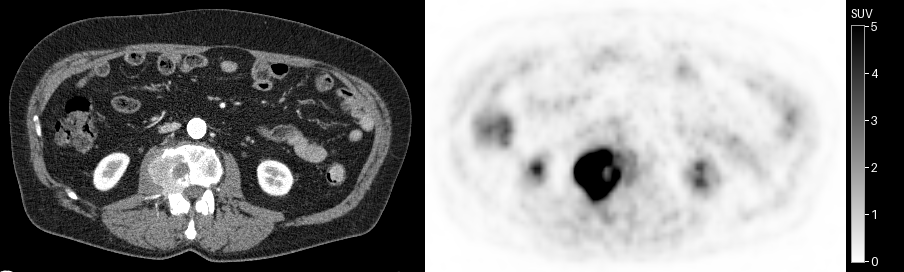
18F-FDG PET/CT, transverse slice; CT on the left, PET in inverted gray scale on the right.
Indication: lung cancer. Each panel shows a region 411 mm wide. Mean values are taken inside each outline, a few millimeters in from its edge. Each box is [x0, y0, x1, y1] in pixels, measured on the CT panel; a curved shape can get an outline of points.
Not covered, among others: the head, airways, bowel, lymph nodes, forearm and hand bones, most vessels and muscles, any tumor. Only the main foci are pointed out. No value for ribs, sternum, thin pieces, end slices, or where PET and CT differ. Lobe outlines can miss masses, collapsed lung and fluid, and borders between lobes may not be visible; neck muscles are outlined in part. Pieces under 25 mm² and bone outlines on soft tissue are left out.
The slice passes through the abdomen.
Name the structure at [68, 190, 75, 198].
Right rib.
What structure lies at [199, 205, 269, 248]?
Left deep back muscles, SUVmean 0.8.
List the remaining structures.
Left psoas: [222, 155, 240, 195]; SUVmean 0.7
Left kidney: [258, 159, 292, 195]; SUVmean 2.4
Right kidney: [93, 153, 129, 191]; SUVmean 2.4
Aorta: [187, 118, 206, 138]; SUVmean 1.1
Right deep back muscles: [107, 207, 183, 246]; SUVmean 0.9
Inferior vena cava: [159, 122, 178, 132]
Vertebrae (parts of two levels): [162, 145, 221, 186] and [204, 190, 213, 212] and [168, 192, 181, 214] and [178, 199, 189, 212] and [196, 199, 207, 214] and [185, 221, 195, 238]; SUVmean 2.1 away from the focus
Right psoas: [139, 152, 158, 194]
Increased uptake in or close to the right kidney lies at [108, 166, 115, 172]; peak SUV 4.6 in this picture.
A focus of increased uptake lies at the edge of the spine, at [149, 149, 195, 200]; peak above SUV 5, the top of the scale.